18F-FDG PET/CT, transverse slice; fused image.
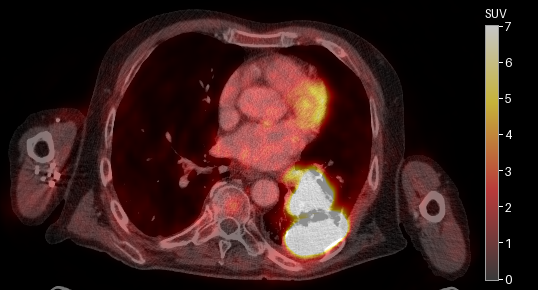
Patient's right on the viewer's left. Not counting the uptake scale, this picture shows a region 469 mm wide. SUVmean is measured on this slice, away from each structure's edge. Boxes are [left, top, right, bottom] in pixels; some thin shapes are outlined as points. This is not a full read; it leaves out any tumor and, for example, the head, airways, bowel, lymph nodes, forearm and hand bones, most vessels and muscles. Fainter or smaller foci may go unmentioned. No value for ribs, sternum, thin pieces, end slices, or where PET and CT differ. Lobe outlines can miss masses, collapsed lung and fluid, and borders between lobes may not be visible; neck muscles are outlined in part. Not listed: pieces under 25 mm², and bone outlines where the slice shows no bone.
Thoracic level.
Left lower lobe at [343, 177, 358, 195] and [326, 175, 346, 201] and [268, 195, 283, 219] and [280, 184, 286, 192]. Right lower lobe, [112, 81, 225, 236], SUVmean 0.6. Right middle lobe [129, 35, 242, 136]: SUVmean 0.5. The left upper lobe is at [283, 46, 371, 187] and [362, 165, 367, 180], SUVmean 0.6. Right upper lobe: [188, 33, 220, 45] and [226, 46, 240, 51]. Myocardium [286, 78, 330, 136]: SUVmean 4.0. Left atrium, [224, 120, 305, 168], SUVmean 2.1. The right atrium is at [217, 70, 243, 122], SUVmean 1.7. Right ventricle [249, 56, 308, 94]: SUVmean 1.8. Aorta, [238, 86, 282, 119] and [252, 180, 277, 206], SUVmean 2.0. Left deep back muscles [228, 246, 265, 268]: SUVmean 0.7. Right deep back muscles, [181, 241, 217, 262], SUVmean 0.8. Left humerus, [419, 191, 444, 222], SUVmean 0.6. Right humerus [27, 131, 54, 163]: SUVmean 0.3. Right scapula: [119, 242, 143, 262]. Sternum at [232, 31, 282, 47]. Vertebrae (parts of two levels), [194, 183, 259, 256] and [220, 240, 230, 257], SUVmean 1.0. Right ribs at [122, 49, 153, 93] and [105, 111, 114, 144] and [101, 159, 111, 185] and [111, 201, 127, 229] and outline 206,207 209,208 212,218 197,230 194,239 179,245 162,245 164,240 190,228 203,215. Left ribs: [334, 51, 345, 63] and [371, 100, 377, 135] and [368, 159, 377, 188] and outline 251,219 264,241 282,256 294,261 297,269 286,268 272,260 266,248 260,251 258,237 247,224 and [321, 238, 344, 260].
An area of increased uptake lies in the chest, left of the midline, next to the left lower lobe, covering [281, 164, 350, 260]; peak above SUV 7, the top of the scale.